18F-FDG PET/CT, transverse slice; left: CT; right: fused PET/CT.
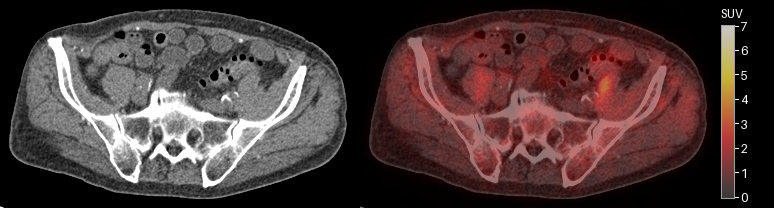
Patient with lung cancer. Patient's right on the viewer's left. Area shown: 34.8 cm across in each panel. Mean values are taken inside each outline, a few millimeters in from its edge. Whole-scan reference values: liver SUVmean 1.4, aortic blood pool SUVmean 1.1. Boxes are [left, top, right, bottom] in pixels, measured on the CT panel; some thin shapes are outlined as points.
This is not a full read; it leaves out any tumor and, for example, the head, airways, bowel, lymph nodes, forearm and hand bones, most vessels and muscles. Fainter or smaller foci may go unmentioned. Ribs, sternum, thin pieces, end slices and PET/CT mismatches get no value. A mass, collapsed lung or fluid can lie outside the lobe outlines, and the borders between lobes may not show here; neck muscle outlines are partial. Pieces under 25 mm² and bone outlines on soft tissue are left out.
The slice passes through the pelvis.
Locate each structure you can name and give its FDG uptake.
The left iliac artery is at [223, 92, 235, 102]. Right iliac artery at [136, 75, 149, 86]. The left iliac vein is at [204, 98, 226, 112], SUVmean 0.9, below the liver. Right iliac vein at [132, 87, 145, 102]. Left deep back muscles, [175, 163, 199, 185], SUVmean 0.7. The right deep back muscles are at [143, 158, 166, 180], SUVmean 0.7. Left gluteus maximus outline 298,149 306,149 308,154 274,171 253,175 242,182 230,182 230,176 246,164: SUVmean 0.8. Right gluteus maximus, [49, 136, 112, 174], SUVmean 0.7. Left gluteus medius, outline 326,81 336,89 336,112 331,129 320,140 292,143 246,159 247,152 264,136 294,123 316,103, SUVmean 1.2. The right gluteus medius is at outline 32,70 40,75 56,103 102,139 105,151 92,148 72,135 50,131 32,122 27,105 27,78, SUVmean 0.9. The left gluteus minimus is at outline 310,72 322,75 311,103 289,122 280,123 297,105 304,78, SUVmean 1.6. Right gluteus minimus, outline 47,52 51,53 54,61 58,88 69,106 59,102 50,89 43,63, SUVmean 1.6. The left iliopsoas is at [235, 59, 300, 118], SUVmean 1.8. Right iliopsoas, [70, 63, 135, 112], SUVmean 1.6. The left ilium is at outline 301,66 305,66 305,75 296,105 255,139 220,182 204,186 201,169 206,161 229,142 241,119 259,121 276,109, SUVmean 1.4. Right ilium, outline 50,38 60,38 68,58 72,86 83,105 98,115 117,115 117,128 139,153 137,182 127,180 118,172 110,160 104,139 61,91, SUVmean 1.3. Sacrum [116, 92, 232, 163]: SUVmean 1.3.